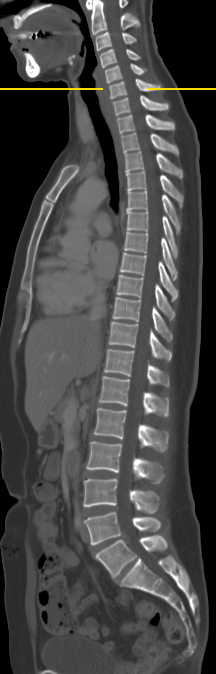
The yellow line on this side view shows where the following axial slice lies.
The line runs through the body of C6.
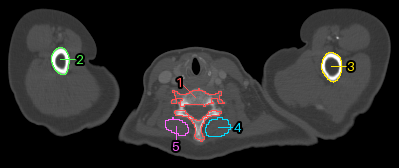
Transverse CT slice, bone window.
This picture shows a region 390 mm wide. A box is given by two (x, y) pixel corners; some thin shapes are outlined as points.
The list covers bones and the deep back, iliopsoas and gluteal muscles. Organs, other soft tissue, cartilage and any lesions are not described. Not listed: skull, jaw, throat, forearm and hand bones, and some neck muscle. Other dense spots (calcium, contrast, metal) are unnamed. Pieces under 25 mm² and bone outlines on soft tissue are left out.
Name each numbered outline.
1: C6 vertebra
2: right humerus
3: left humerus
4: left deep back muscles (part)
5: right deep back muscles (part)